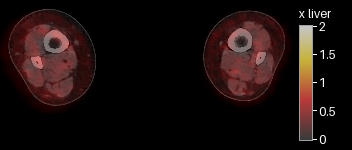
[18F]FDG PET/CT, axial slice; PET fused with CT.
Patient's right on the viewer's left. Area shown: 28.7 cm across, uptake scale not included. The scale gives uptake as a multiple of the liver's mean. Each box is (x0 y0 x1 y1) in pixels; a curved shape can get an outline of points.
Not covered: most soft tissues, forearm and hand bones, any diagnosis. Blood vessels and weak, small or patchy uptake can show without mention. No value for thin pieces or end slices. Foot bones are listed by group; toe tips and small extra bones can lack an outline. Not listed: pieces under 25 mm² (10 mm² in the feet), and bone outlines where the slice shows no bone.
The slice passes through the lower legs.
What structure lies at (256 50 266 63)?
Left fibula.
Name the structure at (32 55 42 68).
Right fibula.
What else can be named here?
Left tibia: (228 27 252 53); mean uptake 0.1 times the liver's
Right tibia: (44 29 68 53); mean uptake 0.2 times the liver's